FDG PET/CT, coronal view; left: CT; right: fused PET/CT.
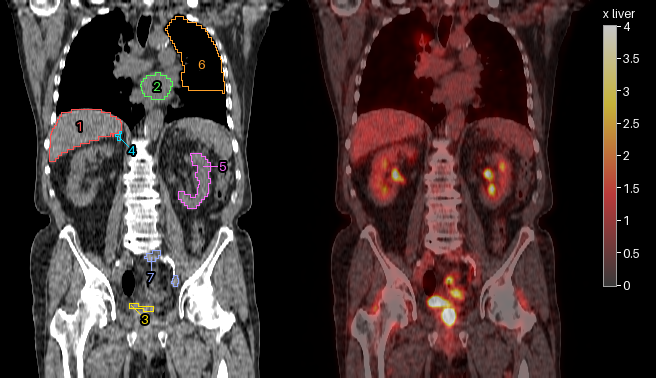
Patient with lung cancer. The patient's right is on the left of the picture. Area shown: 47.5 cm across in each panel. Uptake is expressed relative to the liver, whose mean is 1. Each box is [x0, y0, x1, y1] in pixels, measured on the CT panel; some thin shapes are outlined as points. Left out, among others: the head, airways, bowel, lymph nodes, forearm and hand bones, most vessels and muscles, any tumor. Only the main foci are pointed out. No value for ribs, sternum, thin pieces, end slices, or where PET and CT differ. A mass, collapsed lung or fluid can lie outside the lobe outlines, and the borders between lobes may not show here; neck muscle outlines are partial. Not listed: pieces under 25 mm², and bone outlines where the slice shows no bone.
The plane lies in the middle of the trunk.
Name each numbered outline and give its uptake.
1: liver, mean uptake on this slice 1.1 times the whole liver's mean
2: left atrium, about 0.8 x liver
3: bladder, peak above the display maximum of 4 x liver
4: right adrenal
5: left kidney, about 1.1 x liver
6: upper lobe of the left lung, about 0.2 x liver
7: left iliac or femoral vein
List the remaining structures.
Right kidney: [67, 144, 113, 205]; about 1.2 x liver
Lower lobe of the left lung: [167, 87, 227, 124]; about 0.3 x liver
Lower lobe of the right lung: [57, 72, 143, 127]; about 0.3 x liver
Middle lobe of the right lung: [85, 69, 121, 83] and [62, 72, 66, 74]
Upper lobe of the right lung: [64, 9, 133, 71]; about 0.3 x liver
Spleen: [178, 119, 231, 158]; about 0.7 x liver
Aorta: [144, 109, 163, 140] and [148, 34, 167, 46]; about 0.7 x liver
Left iliac artery: [164, 256, 178, 274]
Right iliac artery: [112, 259, 120, 280]
Right iliac vein: [116, 250, 128, 280]
Pulmonary artery: [121, 59, 150, 74] and [159, 50, 173, 65]; about 0.8 x liver
Left gluteus medius: [225, 244, 243, 299]; about 0.2 x liver
Right gluteus medius: [48, 241, 70, 315]; about 0.3 x liver
Left gluteus minimus: [213, 256, 231, 305]; about 0.3 x liver
Right gluteus minimus: [61, 256, 83, 308]; about 0.4 x liver
Left iliopsoas muscle: outline 160,181 164,184 164,190 179,225 183,249 187,259 199,259 206,252 212,237 216,234 214,249 191,277 181,277 176,259 173,258 165,243 160,205 and [209, 334, 216, 346]; about 0.3 x liver
Right iliopsoas muscle: outline 118,181 120,181 123,230 120,234 118,249 110,262 108,274 102,274 83,253 93,253 94,256 100,256 101,259 104,258 105,237; about 0.4 x liver
Left iliac bone and acetabulum: outline 220,228 228,228 229,231 232,231 232,240 229,240 221,252 218,253 211,269 209,275 210,296 196,296 191,302 185,302 183,315 180,318 178,315 178,300 181,287 185,281 188,281 204,265 204,262 214,252; about 0.4 x liver
Left ischiopubic ramus: [158, 331, 167, 346]
Right iliac bone and acetabulum: outline 67,225 73,228 74,240 79,252 82,253 85,259 88,259 94,269 98,269 106,278 113,297 115,318 111,318 110,309 106,305 101,305 100,302 86,302 81,296 86,283 83,269 77,256 69,246 66,237 59,236; about 0.6 x liver
Right ischiopubic ramus: [127, 331, 136, 346]
Left clavicle: [188, 0, 197, 5]
Right clavicle: [93, 0, 102, 2]
Left femur: [187, 294, 234, 343] and [217, 359, 227, 377]; about 0.2 x liver
Right femur: [50, 297, 106, 377]; about 0.3 x liver
Right humerus: [30, 0, 58, 15]; about 0.2 x liver
Right scapula: [73, 0, 76, 2]
Vertebrae (parts of 7 levels): [144, 0, 152, 2] and [132, 144, 150, 158] and [127, 162, 154, 177] and [125, 181, 156, 196] and [125, 200, 156, 218] and [125, 219, 158, 240] and [125, 241, 159, 252]; about 0.6 x liver
Right ribs: [99, 9, 107, 15] and [82, 19, 89, 24] and [72, 31, 77, 36] and [64, 47, 68, 52] and [60, 59, 63, 68] and [55, 75, 59, 83] and [53, 91, 57, 102] and [51, 112, 55, 124] and [45, 137, 48, 149] and [45, 166, 49, 174] and [50, 191, 53, 196]
Left ribs: [187, 16, 197, 21] and [207, 28, 213, 33] and [217, 44, 221, 49] and [221, 56, 226, 61] and [223, 69, 227, 77] and [226, 84, 229, 93] and [226, 100, 231, 108] and [228, 119, 232, 127] and [233, 141, 237, 152] and [236, 172, 239, 177] and [233, 194, 236, 196]
On PET there is increased uptake at [126, 294, 155, 327], in or next to the bladder (peak above the display maximum of 4 x liver). Increased uptake in or close to the left kidney lies at [183, 169, 191, 180], [187, 184, 194, 196] and [199, 162, 203, 168]; brightest of these: peak above the display maximum of 4 x liver. On PET there is increased uptake at [80, 187, 85, 193], [83, 159, 85, 168] and [90, 169, 101, 180], in or next to the right kidney (brightest of these: peak above the display maximum of 4 x liver).
A focus of increased uptake lies in the chest, right of the midline, next to the upper lobe of the right lung, at [121, 37, 126, 43]; up to 1.6 x liver.
Further areas of uptake in the abdomen or pelvis: [149, 287, 161, 299] and [145, 275, 152, 283]; brightest of these: up to 3.7 x liver.